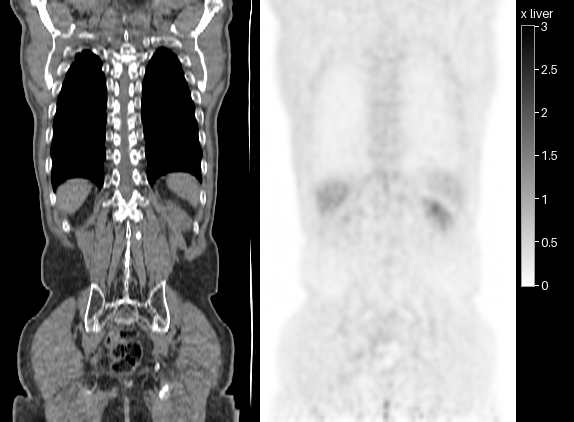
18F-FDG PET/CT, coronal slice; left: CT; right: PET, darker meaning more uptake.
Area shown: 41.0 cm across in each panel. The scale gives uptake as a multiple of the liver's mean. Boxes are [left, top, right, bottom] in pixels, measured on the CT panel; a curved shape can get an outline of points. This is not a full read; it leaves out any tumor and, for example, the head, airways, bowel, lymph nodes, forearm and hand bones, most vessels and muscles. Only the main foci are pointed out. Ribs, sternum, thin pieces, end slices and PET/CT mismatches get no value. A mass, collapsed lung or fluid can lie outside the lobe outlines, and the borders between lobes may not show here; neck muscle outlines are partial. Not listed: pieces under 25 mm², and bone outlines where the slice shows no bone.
The plane lies in the back part of the trunk.
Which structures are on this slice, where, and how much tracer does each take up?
The left kidney is at [175, 209, 190, 227]. Liver [57, 181, 90, 212]: mean uptake on this slice 0.9 times the whole liver's mean. Lower lobe of the left lung, [142, 47, 201, 183], about 0.2 x liver. The lower lobe of the right lung is at [51, 59, 106, 187], about 0.2 x liver. The upper lobe of the right lung is at [77, 50, 97, 62]. The spleen is at [167, 172, 198, 205], about 0.7 x liver. Left paraspinal muscles [131, 213, 172, 299] and [129, 16, 149, 49]: about 0.3 x liver. Right paraspinal muscles, [79, 213, 125, 299] and [103, 19, 123, 49], about 0.3 x liver. The left gluteus maximus is at [148, 303, 218, 421], about 0.3 x liver. Right gluteus maximus, [33, 300, 107, 421], about 0.3 x liver. Left gluteus medius: [167, 288, 182, 321]. The right gluteus medius is at [78, 291, 85, 302]. The left iliac bone is at [148, 281, 169, 330], about 0.3 x liver. The left ischium is at [159, 384, 167, 399]. Right iliac bone [84, 284, 104, 330]: about 0.3 x liver. The sacrum is at [95, 294, 155, 330], about 0.3 x liver. The left scapula is at outline 206,0 221,0 221,5 206,27 203,28 199,37 196,38 196,46 199,52 202,53 206,72 205,90 199,90 197,81 203,80 204,72 199,53 195,49 194,38 180,37 179,33 173,33 172,28 175,28 176,31 194,31 202,18, about 0.3 x liver. The right scapula is at outline 31,0 46,0 47,15 53,27 57,28 61,34 67,34 72,25 74,28 71,37 55,38 54,49 47,69 52,78 50,90 48,90 48,84 45,80 45,69 49,53 53,49 53,38 48,28 43,24 37,6 32,5, about 0.4 x liver. Vertebrae (parts of 15 levels) [124, 31, 127, 40] and [143, 38, 148, 46] and [120, 44, 135, 55] and [106, 50, 143, 68] and [111, 66, 120, 77] and [129, 66, 137, 77] and [114, 84, 118, 96] and [129, 84, 133, 96] and [113, 100, 119, 115] and [128, 103, 133, 118] and [114, 119, 120, 130] and [127, 119, 134, 130] and [113, 134, 120, 146] and [128, 134, 136, 146] and [113, 150, 120, 165] and [129, 150, 137, 165] and [112, 169, 119, 187] and [132, 169, 138, 183] and [103, 191, 147, 218] and [137, 209, 142, 221] and [113, 213, 117, 221] and [127, 222, 130, 237] and [125, 241, 129, 258] and [124, 259, 128, 277] and [124, 281, 127, 290]: about 0.6 x liver. The right ribs are at [77, 34, 91, 37] and [64, 47, 78, 55] and [93, 47, 105, 52] and [104, 63, 109, 71] and [57, 66, 68, 74] and [107, 78, 113, 87] and [52, 84, 60, 93] and [108, 97, 112, 105] and [48, 106, 55, 118] and [108, 113, 113, 121] and [46, 128, 51, 140] and [107, 131, 112, 140] and [107, 150, 112, 158] and [45, 159, 51, 171] and [104, 175, 110, 187] and [50, 194, 54, 202] and [63, 222, 68, 230]. Left ribs at [151, 38, 180, 46] and [145, 50, 152, 58] and [179, 53, 190, 65] and [139, 66, 144, 74] and [185, 75, 194, 83] and [135, 81, 140, 93] and [192, 91, 200, 102] and [135, 97, 139, 105] and [195, 113, 202, 124] and [135, 116, 140, 121] and [137, 128, 142, 137] and [199, 131, 205, 143] and [138, 147, 144, 158] and [202, 159, 206, 174] and [140, 175, 146, 183] and [200, 191, 205, 202] and [194, 222, 198, 233].